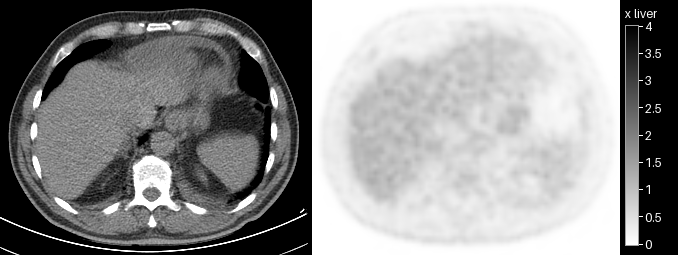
18F-FDG PET/CT, transverse slice; CT on the left, PET in inverted gray scale on the right.
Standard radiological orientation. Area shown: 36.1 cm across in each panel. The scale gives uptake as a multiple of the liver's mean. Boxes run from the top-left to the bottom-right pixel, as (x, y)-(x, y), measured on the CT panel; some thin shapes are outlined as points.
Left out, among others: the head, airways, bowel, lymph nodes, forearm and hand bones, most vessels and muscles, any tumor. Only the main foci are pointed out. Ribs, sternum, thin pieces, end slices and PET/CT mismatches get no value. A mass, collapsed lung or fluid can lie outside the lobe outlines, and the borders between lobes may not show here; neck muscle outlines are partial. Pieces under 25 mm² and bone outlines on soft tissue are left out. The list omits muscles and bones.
Lower chest and upper abdomen.
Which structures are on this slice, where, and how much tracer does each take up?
The liver is at (36, 61)-(180, 199), mean uptake on this slice 1.0 times the whole liver's mean. The lower lobe of the left lung is at outline (265, 108) (268, 109) (267, 114) (270, 119) (270, 137) (268, 138) (266, 163) (264, 164) (261, 180) (258, 182) (254, 179) (263, 165) (264, 125) (267, 115) and (244, 187)-(254, 195). The middle lobe of the right lung is at outline (98, 40) (106, 40) (109, 44) (89, 57) (73, 63) (65, 70) (61, 81) (46, 92) (43, 98) (46, 83) (58, 64) (77, 47). Upper lobe of the left lung (239, 51)-(267, 99): about 0.2 x liver. Spleen (196, 134)-(258, 188): about 0.7 x liver. The stomach with its contents is at (185, 108)-(207, 127). Heart muscle: (212, 71)-(217, 76). Right ventricle at (177, 54)-(197, 69). Aorta (150, 131)-(175, 155): about 0.8 x liver. IVC: (130, 115)-(145, 128).